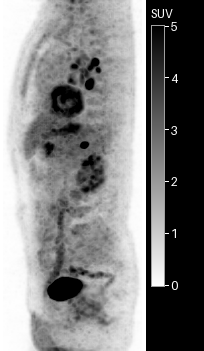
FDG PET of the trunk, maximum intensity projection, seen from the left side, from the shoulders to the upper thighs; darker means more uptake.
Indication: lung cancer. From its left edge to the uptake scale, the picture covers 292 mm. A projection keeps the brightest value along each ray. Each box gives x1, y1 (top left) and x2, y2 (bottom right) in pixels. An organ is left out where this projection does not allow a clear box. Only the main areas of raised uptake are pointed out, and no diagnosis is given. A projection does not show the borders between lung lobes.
From top to bottom:
- Heart: x1=27 y1=76 x2=86 y2=126; peak above the display maximum of SUV 5
- Liver: x1=20 y1=102 x2=107 y2=179; around SUV 2.9 as projected
- Bladder: x1=45 y1=274 x2=85 y2=302; peak above the display maximum of SUV 5
- Kidney region: x1=69 y1=143 x2=108 y2=195; peak above the display maximum of SUV 5
A focus of increased uptake lies at the level of the chest, at x1=84 y1=67 x2=95 y2=90; peak above the display maximum of SUV 5. There is a focus of increased uptake at the level of the chest (peak above the display maximum of SUV 5), at x1=86 y1=56 x2=100 y2=72. A focus of increased uptake lies at the level of the chest, at x1=70 y1=62 x2=79 y2=69; peak above the display maximum of SUV 5. Focal uptake at the level of the chest, at x1=67 y1=74 x2=76 y2=85: peak above the display maximum of SUV 5. A focus of increased uptake lies at the level of the chest, at x1=78 y1=67 x2=84 y2=82; SUV up to 4.6 here. Focal uptake at the level of the chest, at x1=75 y1=58 x2=81 y2=65: SUV up to 4.4 here.
Further areas of uptake project over the abdomen or pelvis at x1=79 y1=141 x2=89 y2=148 and x1=69 y1=266 x2=77 y2=273; brightest of these: peak above the display maximum of SUV 5.